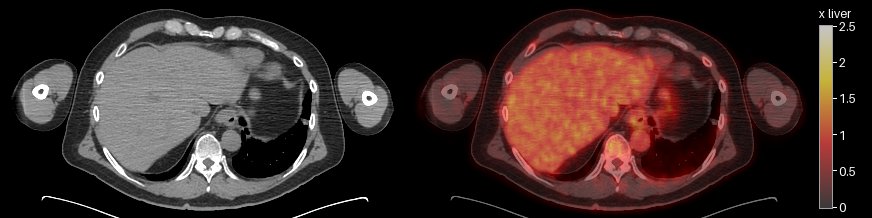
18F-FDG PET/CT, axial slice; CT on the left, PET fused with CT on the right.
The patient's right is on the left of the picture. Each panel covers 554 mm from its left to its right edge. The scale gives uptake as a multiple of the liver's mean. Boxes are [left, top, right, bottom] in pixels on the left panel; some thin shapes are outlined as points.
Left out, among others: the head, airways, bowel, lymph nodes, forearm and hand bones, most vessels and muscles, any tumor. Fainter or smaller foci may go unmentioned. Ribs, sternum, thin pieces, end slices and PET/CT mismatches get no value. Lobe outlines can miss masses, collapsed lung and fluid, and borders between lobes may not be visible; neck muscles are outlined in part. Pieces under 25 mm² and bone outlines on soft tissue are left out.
Lower chest and upper abdomen.
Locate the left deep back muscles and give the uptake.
At [212, 174, 247, 196]; mean uptake 0.3 times the liver's.
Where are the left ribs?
At [294, 58, 302, 65] and [310, 81, 315, 92] and [310, 113, 314, 129] and [283, 149, 305, 176] and [221, 156, 236, 178].
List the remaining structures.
Myocardium: [265, 64, 278, 77]
Right deep back muscles: [169, 174, 204, 195]; mean uptake 0.3 times the liver's
Sternum: [200, 31, 213, 36]
Aorta: [221, 131, 241, 152]; mean uptake 0.9 times the liver's
Vertebrae (parts of two levels): [196, 134, 221, 168] and [197, 168, 220, 182]; mean uptake 1.1 times the liver's
Liver: [99, 45, 244, 171]; mean uptake on this slice 1.1 times the whole liver's mean
Right ribs: [116, 43, 125, 55] and [97, 72, 102, 83] and [94, 107, 98, 120] and outline 103,147 107,150 126,176 138,181 143,186 120,173 109,161 105,152 103,151 and [176, 155, 195, 180]
Left humerus: [362, 91, 376, 105]; mean uptake 0.2 times the liver's
Right ventricle: [234, 49, 263, 68]; mean uptake 0.5 times the liver's
Inferior vena cava: [194, 108, 199, 112]
Right lower lobe: outline 191,143 185,162 172,177 150,180 141,175 167,172 183,157
Left lower lobe: [232, 103, 309, 178]; mean uptake 0.3 times the liver's
Right humerus: [32, 84, 48, 99]; mean uptake 0.2 times the liver's
Left upper lobe: [302, 91, 310, 105]